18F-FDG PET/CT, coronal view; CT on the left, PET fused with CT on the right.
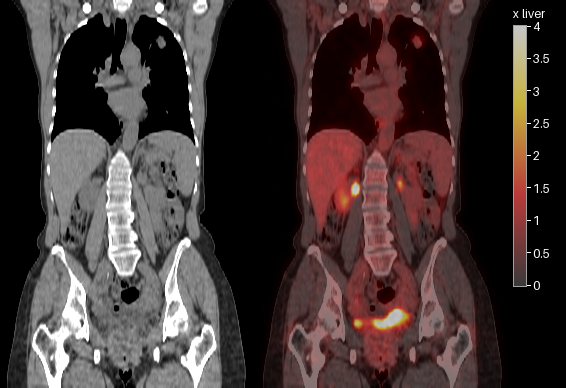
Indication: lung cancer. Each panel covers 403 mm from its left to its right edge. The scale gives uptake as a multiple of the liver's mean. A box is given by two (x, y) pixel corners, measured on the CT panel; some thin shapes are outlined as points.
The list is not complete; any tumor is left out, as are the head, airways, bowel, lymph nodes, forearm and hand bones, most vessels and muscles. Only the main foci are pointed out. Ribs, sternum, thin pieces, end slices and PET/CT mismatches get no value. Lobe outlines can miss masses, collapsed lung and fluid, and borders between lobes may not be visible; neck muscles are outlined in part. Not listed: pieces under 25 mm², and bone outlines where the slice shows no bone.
The plane lies in the middle of the trunk.
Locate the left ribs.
At (157, 19)-(165, 24) and (174, 34)-(179, 43) and (183, 50)-(186, 58) and (186, 66)-(189, 74) and (188, 84)-(191, 93) and (189, 103)-(191, 112) and (190, 119)-(193, 127) and (195, 138)-(197, 146) and (196, 156)-(198, 165) and (194, 185)-(196, 190).
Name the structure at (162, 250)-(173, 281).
Left iliopsoas.
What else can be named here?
Right femur: (32, 316)-(80, 387); mean uptake 0.3 times the liver's
Urinary bladder: (138, 316)-(143, 321)
Left lower lobe: (139, 91)-(193, 140); mean uptake 0.2 times the liver's
Left ilium and acetabulum: (163, 238)-(189, 340); mean uptake 0.4 times the liver's
Right iliopsoas: outline (66, 253) (69, 253) (69, 256) (73, 257) (75, 262) (79, 263) (83, 271) (88, 275) (88, 290) (85, 290) (70, 268); mean uptake 0.3 times the liver's
Right clavicle: (83, 3)-(90, 12)
Right kidney: (79, 181)-(96, 209); mean uptake 1.7 times the liver's
Left psoas: outline (133, 181) (135, 181) (136, 187) (140, 191) (151, 222) (155, 244) (154, 256) (149, 256) (144, 243) (142, 228) (138, 221) (138, 207) (133, 196); mean uptake 0.2 times the liver's
Right middle lobe: (56, 81)-(99, 99); mean uptake 0.2 times the liver's
Right ilium and acetabulum: outline (56, 244) (62, 247) (64, 259) (77, 281) (82, 285) (85, 294) (84, 306) (88, 325) (88, 340) (85, 337) (78, 337) (79, 325) (75, 318) (64, 318) (62, 315) (67, 303) (71, 282) (68, 269) (62, 260) (56, 256) (56, 253) (52, 252) (52, 247) (55, 247); mean uptake 0.5 times the liver's
Right upper lobe: (56, 16)-(113, 87); mean uptake 0.2 times the liver's
Pulmonary artery: (97, 75)-(123, 87) and (128, 69)-(141, 80); mean uptake 0.6 times the liver's
Aorta: (122, 122)-(138, 149) and (122, 47)-(140, 65); mean uptake 0.7 times the liver's
Right ribs: (78, 19)-(85, 27) and (64, 34)-(69, 43) and (56, 53)-(59, 62) and (53, 69)-(56, 77) and (53, 88)-(55, 96) and (52, 106)-(55, 115) and (49, 122)-(52, 134) and (48, 144)-(50, 152) and (47, 166)-(49, 174) and (51, 194)-(52, 199)
Left upper lobe: (133, 16)-(187, 99); mean uptake 0.2 times the liver's
Left atrium: (108, 88)-(142, 115); mean uptake 0.7 times the liver's
Left kidney: (152, 169)-(156, 174)
Right gluteus medius: (30, 253)-(61, 328); mean uptake 0.3 times the liver's
Left gluteus medius: (180, 247)-(215, 321); mean uptake 0.2 times the liver's
Right inferior pubic (ischiopubic) ramus and ischium: (94, 350)-(99, 362)
Right gluteus minimus: outline (62, 272) (67, 275) (69, 285) (65, 303) (61, 310) (61, 315) (51, 324) (45, 324) (47, 319) (51, 318) (53, 307) (56, 303); mean uptake 0.3 times the liver's
Left humerus: (193, 0)-(206, 12)
Right adrenal gland: (100, 150)-(105, 162)
Right psoas: (85, 191)-(104, 268); mean uptake 0.3 times the liver's
Pancreas: (147, 153)-(154, 162)
Vertebrae (parts of 7 levels): (113, 0)-(131, 8) and (111, 150)-(128, 165) and (107, 166)-(130, 187) and (106, 191)-(130, 209) and (107, 210)-(133, 231) and (108, 232)-(136, 249) and (109, 250)-(140, 274); mean uptake 0.7 times the liver's
Left femur: (182, 325)-(216, 387) and (174, 316)-(187, 331); mean uptake 0.2 times the liver's
Liver: (51, 131)-(104, 231); mean uptake on this slice 1.1 times the whole liver's mean
Right iliac vein: outline (103, 260) (107, 260) (109, 268) (103, 277) (99, 278) (95, 296) (89, 296) (97, 269); mean uptake 0.7 times the liver's
Left inferior pubic (ischiopubic) ramus and ischium: (152, 347)-(159, 362)
Left clavicle: (156, 3)-(162, 12)
Left gluteus minimus: outline (180, 282) (197, 313) (197, 321) (191, 318) (185, 306) (182, 294) (179, 290)
Left iliac vein: (137, 263)-(159, 290); mean uptake 0.7 times the liver's
Right lower lobe: (52, 94)-(119, 143); mean uptake 0.3 times the liver's
Spleen: (149, 131)-(195, 196); mean uptake 0.7 times the liver's
On PET there is increased uptake at (116, 310)-(152, 328), in or next to the urinary bladder (peak above 4 times the liver's mean, the top of the scale). Increased uptake in or close to the right kidney lies at (86, 197)-(91, 202) and (95, 181)-(103, 196); brightest of these: peak above 4 times the liver's mean, the top of the scale.
There is increased uptake at (97, 319)-(106, 328) and (142, 181)-(145, 187) (brightest of these: peak uptake 3.7 times the liver's mean).